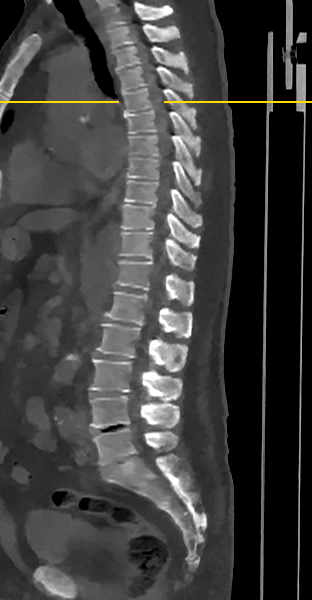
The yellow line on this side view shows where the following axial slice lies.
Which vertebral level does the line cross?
The slice is at T5.
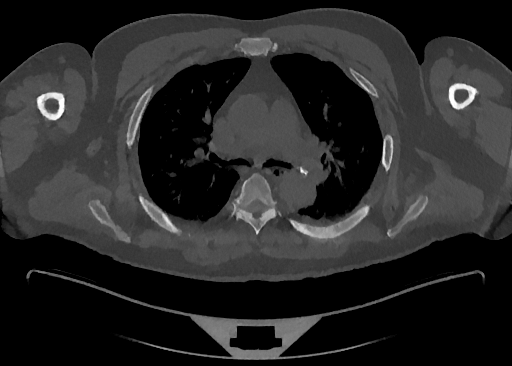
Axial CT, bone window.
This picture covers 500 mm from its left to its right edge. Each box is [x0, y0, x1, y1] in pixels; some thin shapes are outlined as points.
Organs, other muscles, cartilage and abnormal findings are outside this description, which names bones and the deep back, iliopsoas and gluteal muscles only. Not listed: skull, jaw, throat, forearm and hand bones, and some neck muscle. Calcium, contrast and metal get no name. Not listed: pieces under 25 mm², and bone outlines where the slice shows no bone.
On this slice:
- T5 vertebra: [237, 174, 273, 204] and outline 272,211 276,216 269,219 257,234 248,222 235,218 240,212 241,214 250,214 254,219 259,219 261,215
- Part of T6: [240, 209, 248, 214]
- Left 4th rib: [348, 66, 376, 94]
- Left 5th rib: [383, 132, 393, 168]
- Left 6th rib: outline 365,205 370,205 370,208 364,218 333,238 321,239 301,233 288,220 327,227 350,217
- Right 4th rib: outline 154,83 150,97 140,114 133,139 127,144 127,126 135,105 144,91
- Right 5th rib: outline 138,192 165,215 166,221 176,231 161,227 147,214 140,204
- Right 6th rib: [231, 202, 236, 215]
- Sternum: [239, 37, 272, 55]
- Left humerus: [448, 82, 476, 109]
- Right humerus: [35, 90, 65, 120]
- Left scapula: outline 421,196 427,197 423,212 391,236 388,233 391,228 399,224 411,205
- Right scapula: outline 90,200 99,200 109,218 128,236 128,241 118,238 109,227 93,216 89,207
- Left deep back muscles: [263, 225, 299, 250]
- Right deep back muscles: [217, 225, 253, 248]